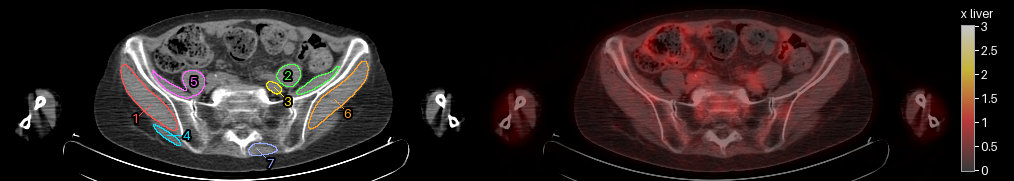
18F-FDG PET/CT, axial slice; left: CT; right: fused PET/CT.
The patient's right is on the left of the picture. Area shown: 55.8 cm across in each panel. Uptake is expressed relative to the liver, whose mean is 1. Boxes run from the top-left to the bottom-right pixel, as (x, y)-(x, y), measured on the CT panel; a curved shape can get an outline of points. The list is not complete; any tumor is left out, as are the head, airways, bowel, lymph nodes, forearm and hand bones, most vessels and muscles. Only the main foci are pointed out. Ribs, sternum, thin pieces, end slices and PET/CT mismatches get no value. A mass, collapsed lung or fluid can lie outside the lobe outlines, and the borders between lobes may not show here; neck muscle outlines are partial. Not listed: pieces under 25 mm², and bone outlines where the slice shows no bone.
The slice passes through the pelvis.
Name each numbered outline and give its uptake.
1: right gluteus medius, mean uptake 0.4 times the liver's
2: left psoas and iliacus, mean uptake 0.3 times the liver's
3: left iliac vein
4: right gluteus maximus
5: right iliopsoas, mean uptake 0.4 times the liver's
6: left gluteus medius, mean uptake 0.3 times the liver's
7: left deep back muscles, mean uptake 0.3 times the liver's
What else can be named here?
Left iliac artery: (267, 73)-(277, 82)
Right iliac artery: (207, 73)-(217, 78)
Right iliac vein: (206, 77)-(215, 90)
Right deep back muscles: (206, 139)-(238, 155); mean uptake 0.3 times the liver's
Left gluteus maximus: (308, 117)-(336, 141)
Left ilium: outline (355, 38) (365, 42) (367, 51) (339, 81) (315, 99) (307, 116) (303, 141) (286, 151) (281, 138) (293, 116) (291, 98) (309, 94) (328, 82) (342, 67); mean uptake 0.3 times the liver's
Right ilium: outline (133, 37) (141, 39) (146, 65) (154, 80) (172, 95) (192, 101) (192, 114) (201, 138) (197, 152) (182, 140) (180, 126) (170, 102) (143, 77) (130, 55) (124, 52) (126, 42); mean uptake 0.4 times the liver's
Sacrum: (193, 89)-(291, 153); mean uptake 0.5 times the liver's